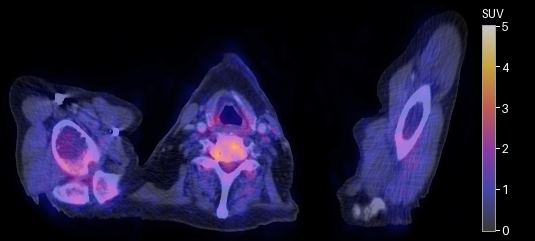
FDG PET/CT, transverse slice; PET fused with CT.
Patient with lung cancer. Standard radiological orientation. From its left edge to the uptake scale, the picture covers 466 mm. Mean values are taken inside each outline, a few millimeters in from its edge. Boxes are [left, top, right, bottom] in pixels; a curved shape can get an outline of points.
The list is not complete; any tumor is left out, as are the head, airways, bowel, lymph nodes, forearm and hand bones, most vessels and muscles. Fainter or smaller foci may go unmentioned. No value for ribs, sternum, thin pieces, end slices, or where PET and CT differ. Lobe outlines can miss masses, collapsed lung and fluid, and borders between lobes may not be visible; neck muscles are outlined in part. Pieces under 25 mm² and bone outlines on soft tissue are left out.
Lower neck.
[{"structure": "left deep back muscles (part)", "location": "[232, 177, 259, 207]", "uptake": "SUVmean 1.2"}, {"structure": "right deep back muscles (part)", "location": "[187, 173, 216, 203]", "uptake": "SUVmean 0.9"}, {"structure": "left clavicle", "location": "[355, 208, 359, 214]"}, {"structure": "right clavicle", "location": "[92, 171, 120, 201]", "uptake": "SUVmean 1.6"}, {"structure": "left humerus", "location": "[394, 83, 430, 160]", "uptake": "SUVmean 1.2"}, {"structure": "right humerus", "location": "[52, 119, 99, 177]", "uptake": "SUVmean 1.6"}, {"structure": "left scapula", "location": "[367, 199, 384, 214]"}, {"structure": "right scapula", "location": "[54, 170, 95, 204]", "uptake": "SUVmean 1.6"}, {"structure": "cervical vertebrae (parts of two levels)", "location": "[200, 134, 253, 161] and outline 210,151 228,160 217,160 217,166 227,174 233,173 246,160 259,164 254,169 241,169 231,180 226,190 226,216 217,213 223,193 217,170 194,161 203,156 216,160", "uptake": "SUVmean 2.6"}]